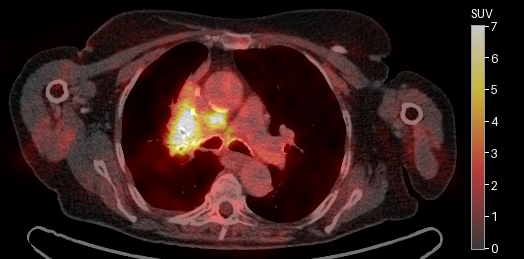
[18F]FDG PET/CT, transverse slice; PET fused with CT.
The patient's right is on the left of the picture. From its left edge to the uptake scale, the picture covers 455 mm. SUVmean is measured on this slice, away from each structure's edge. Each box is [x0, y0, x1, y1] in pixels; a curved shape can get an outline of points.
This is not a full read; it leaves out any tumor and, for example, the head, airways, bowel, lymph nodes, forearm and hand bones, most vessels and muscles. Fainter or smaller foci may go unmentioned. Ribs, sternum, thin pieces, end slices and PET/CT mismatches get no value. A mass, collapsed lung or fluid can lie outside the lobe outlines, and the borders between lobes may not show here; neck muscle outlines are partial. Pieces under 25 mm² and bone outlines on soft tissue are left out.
Chest.
Left lower lobe, [247, 172, 326, 222], SUVmean about 0.5. The right lower lobe is at [132, 155, 221, 209], SUVmean about 0.9. Left upper lobe, [235, 47, 345, 192], SUVmean about 0.5. Right upper lobe [122, 42, 206, 171]: SUVmean about 0.5. The aorta is at [205, 72, 241, 111] and [239, 159, 271, 197], SUVmean about 1.9. Pulmonary artery [232, 96, 283, 165]: SUVmean about 1.9. Left deep back muscles [229, 226, 260, 238]: SUVmean about 0.9. Right deep back muscles: [190, 223, 218, 235]. The left humerus is at [401, 102, 422, 124], SUVmean about 0.7. Right humerus, [46, 79, 67, 102], SUVmean about 0.9. Left scapula: [326, 189, 360, 231]. Right scapula: outline 94,160 101,160 104,163 112,184 118,187 115,193 123,201 121,206 135,217 134,220 122,214 109,192 109,182 97,171. The sternum is at [221, 33, 250, 48]. The vertebrae (parts of two levels) are at [212, 175, 240, 195] and outline 218,199 223,199 217,207 222,218 232,215 233,204 229,199 237,199 238,211 254,219 257,226 215,220 193,225 196,218 212,211 213,203 and [219, 227, 226, 238]. Right ribs at [119, 72, 140, 115] and [116, 142, 124, 171] and [130, 186, 149, 211] and outline 206,195 210,198 208,209 186,223 170,220 170,218 184,215 199,208 206,200. The left ribs are at [305, 55, 332, 89] and [342, 112, 349, 137] and [341, 152, 349, 178] and outline 335,192 337,192 331,205 320,217 314,222 296,228 304,224 307,221 306,217 317,209 324,199 and [241, 197, 257, 215].
An area of increased uptake lies in the chest, right of the midline, covering [167, 97, 233, 156]; peak over SUV 7, where the scale ends.